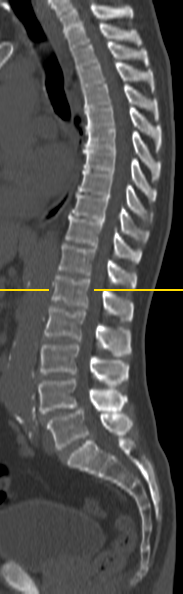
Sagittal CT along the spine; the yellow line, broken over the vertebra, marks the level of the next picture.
The line runs through the body of L1.
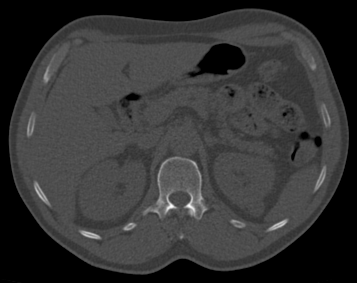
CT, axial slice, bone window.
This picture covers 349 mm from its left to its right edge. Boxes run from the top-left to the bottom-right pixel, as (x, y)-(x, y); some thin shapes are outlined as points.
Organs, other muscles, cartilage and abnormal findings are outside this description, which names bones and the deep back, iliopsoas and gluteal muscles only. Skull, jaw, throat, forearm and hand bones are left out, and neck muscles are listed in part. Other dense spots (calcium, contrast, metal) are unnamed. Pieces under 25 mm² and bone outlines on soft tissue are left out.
[{"structure": "L1 vertebra", "location": "(143, 156)-(208, 218)"}, {"structure": "left 9th rib", "location": "(322, 104)-(330, 126)"}, {"structure": "left 10th rib", "location": "(314, 165)-(325, 190)"}, {"structure": "left 11th rib", "location": "(268, 219)-(288, 230)"}, {"structure": "left 12th rib", "location": "(231, 219)-(245, 227)"}, {"structure": "right 9th rib", "location": "(28, 111)-(34, 135)"}, {"structure": "right 10th rib", "location": "(34, 181)-(50, 206)"}, {"structure": "right 11th rib", "location": "(78, 230)-(99, 238)"}, {"structure": "right 12th rib", "location": "(123, 224)-(134, 230)"}, {"structure": "left deep back muscles", "location": "(188, 213)-(257, 255)"}, {"structure": "right deep back muscles", "location": "(101, 218)-(174, 258)"}, {"structure": "right psoas", "location": "(149, 188)-(153, 196)"}]